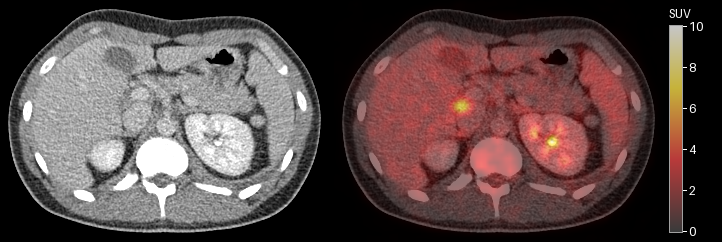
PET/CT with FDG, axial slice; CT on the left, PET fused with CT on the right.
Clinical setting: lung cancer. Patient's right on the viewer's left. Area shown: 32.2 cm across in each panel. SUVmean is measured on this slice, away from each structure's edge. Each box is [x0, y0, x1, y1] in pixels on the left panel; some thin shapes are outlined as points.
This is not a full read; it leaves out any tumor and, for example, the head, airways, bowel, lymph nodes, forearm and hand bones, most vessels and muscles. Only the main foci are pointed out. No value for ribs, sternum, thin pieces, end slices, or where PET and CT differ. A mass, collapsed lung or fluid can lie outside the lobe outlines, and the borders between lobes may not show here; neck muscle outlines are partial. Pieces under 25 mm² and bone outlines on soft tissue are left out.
Abdomen.
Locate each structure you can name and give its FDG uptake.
Outlined structures:
- Left adrenal gland: [180, 104, 195, 114]
- Right adrenal gland: [120, 130, 135, 136]
- Gallbladder: [106, 49, 128, 71]; SUVmean 2.2
- Left kidney: [186, 113, 254, 176]; SUVmean 2.9
- Right kidney: [87, 140, 125, 171]
- Liver: outline 95,38 148,44 155,61 156,50 160,47 220,46 179,68 164,69 156,62 140,72 129,71 132,57 125,49 106,50 106,62 126,72 125,88 119,98 120,131 89,147 85,165 92,182 83,188 61,182 50,171 33,134 33,100 47,73 73,49; SUVmean 2.1
- Pancreas: [158, 73, 251, 112]; SUVmean 1.7
- Spleen: [247, 52, 294, 160]; SUVmean 2.4
- Stomach: [195, 47, 242, 89]; SUVmean 1.1
- Aorta: [156, 117, 177, 134]; SUVmean 1.9
- Inferior vena cava: [123, 103, 151, 131]; SUVmean 1.8 away from the focus
- Portal and splenic vein: [132, 86, 149, 100] and [183, 97, 195, 105]
- Left deep back muscles: [167, 189, 239, 220]; SUVmean 0.7
- Right deep back muscles: [95, 190, 157, 219]; SUVmean 0.8
- Left psoas: [190, 155, 203, 174]
- Vertebra: [136, 138, 186, 174] and outline 144,183 154,184 160,189 165,189 167,186 174,187 174,191 167,194 163,201 163,216 161,216 158,195 147,191; SUVmean 2.8
- Right ribs: [41, 57, 55, 71] and [24, 101, 31, 119] and [35, 152, 46, 171] and [113, 174, 136, 189] and [73, 190, 92, 200]
- Left ribs: [280, 66, 286, 72] and [298, 92, 305, 109] and [283, 149, 291, 168] and [196, 183, 231, 194] and [240, 184, 260, 197]
Increased uptake in or close to the left kidney lies at [195, 126, 204, 138], [210, 134, 225, 152] and [227, 158, 233, 163]; highest among them: peak SUV 8.8 in this picture.
A focus of increased uptake lies at the edge of the inferior vena cava, at [118, 98, 136, 113]; peak SUV 7.5 in this picture.